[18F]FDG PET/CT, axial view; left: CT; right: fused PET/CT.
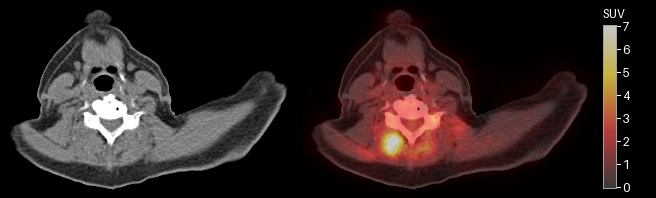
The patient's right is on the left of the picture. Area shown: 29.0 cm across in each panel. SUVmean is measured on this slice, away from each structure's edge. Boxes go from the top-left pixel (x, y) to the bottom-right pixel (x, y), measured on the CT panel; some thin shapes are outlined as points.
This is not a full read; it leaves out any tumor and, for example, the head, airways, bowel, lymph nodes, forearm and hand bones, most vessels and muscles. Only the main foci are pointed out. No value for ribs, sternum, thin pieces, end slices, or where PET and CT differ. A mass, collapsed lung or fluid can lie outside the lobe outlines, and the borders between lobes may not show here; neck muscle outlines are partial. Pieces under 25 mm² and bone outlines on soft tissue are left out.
Middle of the neck.
Left deep back muscles (part) at (117, 135) to (144, 160). The right deep back muscles (part) are at (73, 135) to (101, 160), no mean, as the focus overlaps it. Cervical vertebrae (parts of two levels): (93, 95) to (121, 111) and outline (93, 105) (106, 112) (116, 112) (125, 105) (126, 115) (142, 114) (135, 127) (126, 127) (112, 143) (108, 143) (99, 129) (85, 123) (83, 113) (96, 116) (99, 124) (111, 133) (122, 126) (123, 116) (102, 117).
A focus of increased uptake lies at the edge of the right deep back muscles, at (78, 124) to (132, 157); peak above SUV 7, the top of the scale. Focal uptake in the middle of the neck, left of the midline, next to the spine, at (126, 112) to (136, 115): peak SUV 3.4 in this picture. At the edge of a vertebra, degenerative change or muscle can take up FDG; infection, inflammation or a tumor can look the same.